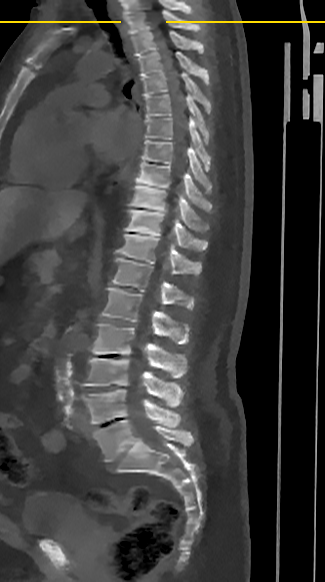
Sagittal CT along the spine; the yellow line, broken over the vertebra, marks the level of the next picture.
The line runs through the body of T1.
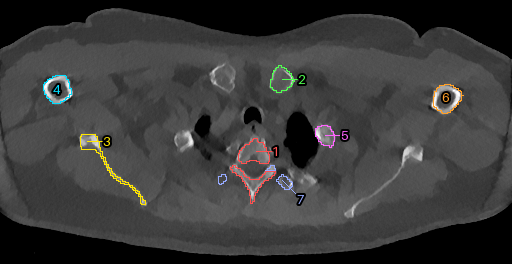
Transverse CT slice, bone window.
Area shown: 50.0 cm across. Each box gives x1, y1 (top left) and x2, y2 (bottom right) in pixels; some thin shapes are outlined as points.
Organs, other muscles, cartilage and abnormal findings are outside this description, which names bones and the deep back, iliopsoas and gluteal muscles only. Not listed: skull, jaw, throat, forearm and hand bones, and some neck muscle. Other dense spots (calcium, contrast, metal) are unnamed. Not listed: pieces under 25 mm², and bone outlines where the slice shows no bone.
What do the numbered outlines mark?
1: T1 vertebra
2: left clavicle
3: right scapula
4: right humerus
5: left 1st rib
6: left humerus
7: T2 vertebra
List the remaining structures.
Left 2nd rib: x1=290 y1=169 x2=316 y2=185
Right 1st rib: x1=174 y1=131 x2=193 y2=151
Right clavicle: x1=210 y1=62 x2=235 y2=92
Left scapula: outline 414,144 423,148 421,163 405,164 384,189 358,205 354,216 345,215 358,200 374,194 398,172 405,148
Left deep back muscles: x1=258 y1=182 x2=290 y2=216
Right deep back muscles: x1=215 y1=177 x2=248 y2=210